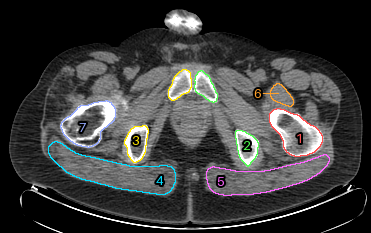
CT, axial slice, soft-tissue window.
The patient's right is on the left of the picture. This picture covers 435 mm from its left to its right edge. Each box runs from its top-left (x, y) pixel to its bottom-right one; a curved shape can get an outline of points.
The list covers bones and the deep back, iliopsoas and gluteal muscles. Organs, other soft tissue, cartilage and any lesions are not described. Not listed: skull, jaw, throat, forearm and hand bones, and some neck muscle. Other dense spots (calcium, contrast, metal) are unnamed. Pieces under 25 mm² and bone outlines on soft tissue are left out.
The slice passes through the pelvis.
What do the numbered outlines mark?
1: left femur
2: left hip bone
3: right hip bone
4: right gluteus maximus
5: left gluteus maximus
6: left iliopsoas
7: right femur
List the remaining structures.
Right iliopsoas: (93, 74) to (117, 93)